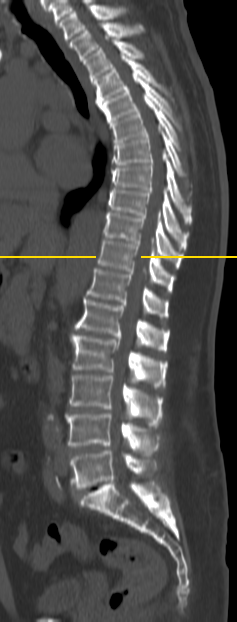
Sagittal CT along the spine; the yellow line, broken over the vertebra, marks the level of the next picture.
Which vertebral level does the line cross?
The line crosses the T11 vertebral body.
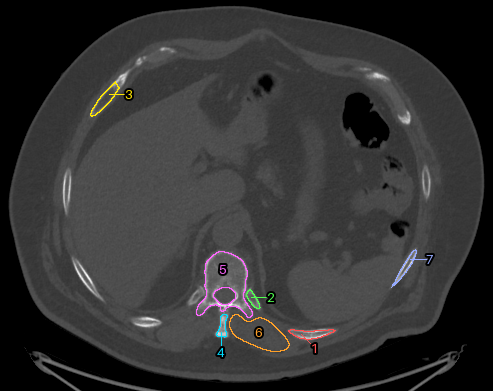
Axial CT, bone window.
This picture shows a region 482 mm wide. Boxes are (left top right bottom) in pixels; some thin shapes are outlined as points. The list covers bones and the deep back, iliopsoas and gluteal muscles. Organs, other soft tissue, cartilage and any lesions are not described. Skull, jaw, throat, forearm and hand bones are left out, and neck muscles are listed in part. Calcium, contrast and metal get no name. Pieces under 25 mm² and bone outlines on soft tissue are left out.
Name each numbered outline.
1: left 10th rib
2: left 11th rib
3: right 7th rib
4: T10 vertebra
5: T11 vertebra
6: left deep back muscles
7: left 9th rib
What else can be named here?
Left 8th rib: (422 166 429 199)
Right 8th rib: (63 169 70 215)
Right 9th rib: outline 72,258 78,262 89,277 103,301 95,296 83,283 75,269
Right 10th rib: (133 318 161 326)
Right 11th rib: (188 286 203 304)
Right deep back muscles: (157 311 216 347)